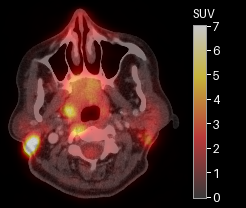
[18F]FDG PET/CT, transverse slice; fused image.
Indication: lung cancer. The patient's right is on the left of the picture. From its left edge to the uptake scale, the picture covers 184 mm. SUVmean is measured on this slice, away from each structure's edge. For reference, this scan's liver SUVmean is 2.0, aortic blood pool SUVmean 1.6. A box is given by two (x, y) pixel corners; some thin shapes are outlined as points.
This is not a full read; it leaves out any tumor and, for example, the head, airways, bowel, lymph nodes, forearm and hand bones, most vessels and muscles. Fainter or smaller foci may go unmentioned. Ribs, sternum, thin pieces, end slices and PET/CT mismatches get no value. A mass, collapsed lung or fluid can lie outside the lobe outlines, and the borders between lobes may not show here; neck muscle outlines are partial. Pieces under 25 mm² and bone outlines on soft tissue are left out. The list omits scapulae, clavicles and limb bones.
Level of the upper cervical spine.
The cervical vertebrae (parts of two levels) are at (80, 127)-(117, 157) and (67, 133)-(74, 141) and (69, 145)-(79, 153) and (84, 159)-(97, 170).
There is a focus of increased uptake at the level of the upper neck, far right of the midline (peak above SUV 7, the top of the scale), at (22, 133)-(40, 158). Focal uptake at the level of the upper neck, right of the midline, in front of the spine, at (60, 72)-(101, 120): peak SUV 5.7 in this picture. A focus of increased uptake lies at the level of the upper neck, right of the midline, next to the spine, at (70, 123)-(87, 137); peak SUV 5.7 in this picture. Focal uptake at the level of the upper neck, far left of the midline, at (142, 133)-(151, 145): peak SUV 3.6 in this picture. A focus of increased uptake lies at the level of the upper neck, left of the midline, in front of the spine, at (101, 108)-(105, 113); peak SUV 3.0 in this picture. At the edge of a vertebra, degenerative change or muscle can take up FDG; infection, inflammation or a tumor can look the same.